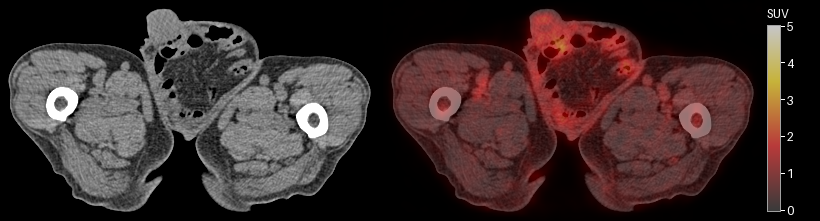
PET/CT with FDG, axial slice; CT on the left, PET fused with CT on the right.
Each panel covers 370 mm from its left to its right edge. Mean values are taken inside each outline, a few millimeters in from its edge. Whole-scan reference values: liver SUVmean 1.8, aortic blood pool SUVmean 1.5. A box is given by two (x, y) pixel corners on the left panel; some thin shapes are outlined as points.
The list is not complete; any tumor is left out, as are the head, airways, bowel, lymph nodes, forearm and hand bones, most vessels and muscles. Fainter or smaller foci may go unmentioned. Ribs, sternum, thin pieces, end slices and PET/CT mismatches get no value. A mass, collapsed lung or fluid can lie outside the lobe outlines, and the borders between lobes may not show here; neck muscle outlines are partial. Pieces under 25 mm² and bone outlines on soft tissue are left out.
Upper thighs.
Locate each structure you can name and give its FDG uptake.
The left gluteus maximus is at (244, 153)-(317, 190), mean SUV 0.5. The right gluteus maximus is at (59, 137)-(123, 192), mean SUV 0.5. Left femur, (296, 103)-(327, 137), mean SUV 0.8. Right femur, (46, 87)-(77, 120), mean SUV 0.8.